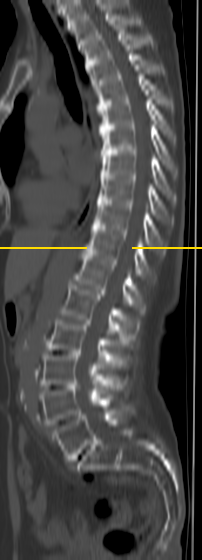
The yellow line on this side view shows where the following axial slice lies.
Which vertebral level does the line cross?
The line runs through the body of T11.
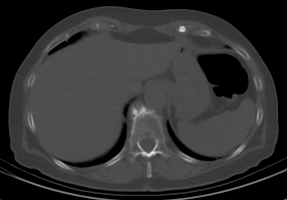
CT, axial slice, bone window.
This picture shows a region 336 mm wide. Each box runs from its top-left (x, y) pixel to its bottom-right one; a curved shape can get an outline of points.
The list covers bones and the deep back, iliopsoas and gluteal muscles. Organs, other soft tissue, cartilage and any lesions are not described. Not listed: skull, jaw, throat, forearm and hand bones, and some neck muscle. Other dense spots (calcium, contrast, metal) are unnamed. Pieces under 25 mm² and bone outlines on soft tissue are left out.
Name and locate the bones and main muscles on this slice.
| Structure | Location |
|---|---|
| part of T10 | (147, 162) to (151, 177) |
| T11 | (125, 112) to (172, 161) |
| left rib 7 | (236, 46) to (249, 59) |
| left rib 8 | (254, 77) to (261, 89) |
| left rib 9 | (256, 108) to (262, 124) |
| left rib 10 | (229, 144) to (245, 158) |
| left rib 11 | (177, 151) to (198, 162) |
| right rib 7 | (45, 34) to (66, 52) |
| right rib 8 | (28, 74) to (34, 86) |
| right rib 9 | (28, 112) to (34, 131) |
| right rib 10 | (53, 159) to (71, 170) |
| right rib 11 | (105, 147) to (126, 166) |
| left paraspinal muscles | (153, 158) to (196, 178) |
| right paraspinal muscles | (99, 161) to (144, 179) |